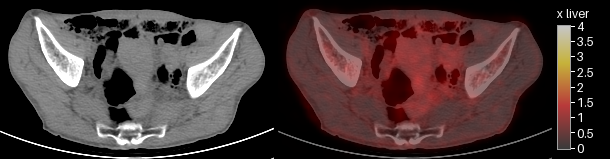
PET/CT with FDG, axial slice; CT on the left, PET fused with CT on the right.
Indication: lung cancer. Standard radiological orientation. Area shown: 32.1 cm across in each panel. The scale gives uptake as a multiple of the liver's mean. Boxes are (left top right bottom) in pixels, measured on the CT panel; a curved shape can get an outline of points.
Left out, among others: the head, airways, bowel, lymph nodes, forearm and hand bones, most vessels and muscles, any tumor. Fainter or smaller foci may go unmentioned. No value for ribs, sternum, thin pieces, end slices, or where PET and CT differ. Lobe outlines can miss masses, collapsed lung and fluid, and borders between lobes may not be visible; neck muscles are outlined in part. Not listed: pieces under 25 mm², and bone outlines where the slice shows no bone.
The slice passes through the pelvis.
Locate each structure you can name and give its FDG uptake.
[{"structure": "left external iliac artery", "location": "(176 41 190 52)"}, {"structure": "right external iliac artery", "location": "(86 39 91 45)"}, {"structure": "left external iliac vein", "location": "(174 53 182 63)"}, {"structure": "right external iliac vein", "location": "(87 48 91 56)"}, {"structure": "left gluteus maximus", "location": "(166 101 233 141)", "uptake": "about 0.3 x liver"}, {"structure": "right gluteus maximus", "location": "(28 88 95 139)", "uptake": "about 0.4 x liver"}, {"structure": "left gluteus medius", "location": "outline 250,43 255,45 259,55 256,75 230,97 200,109 201,103 243,64", "uptake": "about 0.3 x liver"}, {"structure": "right gluteus medius", "location": "outline 21,29 25,32 28,59 53,88 64,94 65,101 48,89 23,82 15,74 11,63 12,45 15,35", "uptake": "about 0.4 x liver"}, {"structure": "left gluteus minimus", "location": "outline 244,36 250,42 242,61 219,85 210,89 210,85 232,60 237,43", "uptake": "about 0.3 x liver"}, {"structure": "right gluteus minimus", "location": "outline 29,23 40,52 60,83 45,74 33,61 27,42", "uptake": "about 0.3 x liver"}, {"structure": "left iliopsoas muscle", "location": "outline 228,27 232,32 210,56 195,64 188,64 184,60 183,53 189,46 207,43", "uptake": "about 0.3 x liver"}, {"structure": "right iliopsoas muscle", "location": "(43 18 87 56)", "uptake": "about 0.4 x liver"}, {"structure": "left iliac bone", "location": "outline 238,28 240,31 228,64 200,95 192,97 187,87 188,70 211,58", "uptake": "about 0.6 x liver"}, {"structure": "right iliac bone", "location": "(35 17 82 86)", "uptake": "about 0.7 x liver"}, {"structure": "sacrum", "location": "(96 124 165 144)", "uptake": "about 0.4 x liver"}]